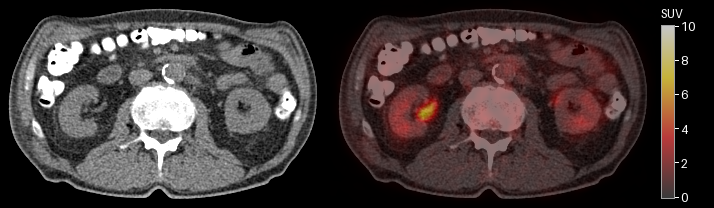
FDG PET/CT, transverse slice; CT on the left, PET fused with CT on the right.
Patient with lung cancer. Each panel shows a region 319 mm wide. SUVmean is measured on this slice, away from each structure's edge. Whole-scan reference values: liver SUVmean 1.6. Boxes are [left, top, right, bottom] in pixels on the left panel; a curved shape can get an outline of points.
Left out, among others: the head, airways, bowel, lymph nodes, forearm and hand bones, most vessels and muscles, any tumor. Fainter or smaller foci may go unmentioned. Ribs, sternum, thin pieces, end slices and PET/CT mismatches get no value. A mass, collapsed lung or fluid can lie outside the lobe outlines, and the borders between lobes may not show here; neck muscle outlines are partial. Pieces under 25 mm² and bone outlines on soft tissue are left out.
Abdomen.
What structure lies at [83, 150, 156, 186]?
Right deep back muscles, SUVmean 0.5.
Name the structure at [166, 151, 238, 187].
Left deep back muscles, SUVmean 0.6.
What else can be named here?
Right kidney: [59, 85, 98, 137]; SUVmean 2.1, above the liver
Right psoas: [112, 104, 127, 138]; SUVmean 0.6
Right rib: [32, 121, 41, 135]
Left psoas: [196, 107, 208, 141]
Inferior vena cava: [129, 68, 151, 84]; SUVmean 1.0, below the liver
Aorta: [162, 62, 185, 81]; SUVmean 1.5, similar to the liver
Left kidney: [225, 88, 270, 132]; SUVmean 1.8, similar to the liver
Vertebra: [131, 88, 195, 130] and outline 142,133 162,145 179,139 175,150 168,149 162,154 161,169 159,169 159,153 156,148 146,147 141,138 137,140; SUVmean 1.3
Increased uptake in or close to the right kidney lies at [87, 102, 105, 120]; peak SUV 7.4 in this picture.